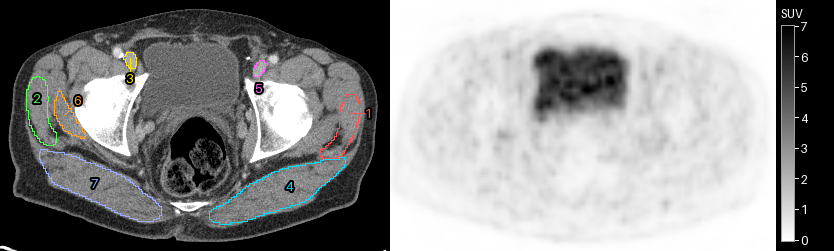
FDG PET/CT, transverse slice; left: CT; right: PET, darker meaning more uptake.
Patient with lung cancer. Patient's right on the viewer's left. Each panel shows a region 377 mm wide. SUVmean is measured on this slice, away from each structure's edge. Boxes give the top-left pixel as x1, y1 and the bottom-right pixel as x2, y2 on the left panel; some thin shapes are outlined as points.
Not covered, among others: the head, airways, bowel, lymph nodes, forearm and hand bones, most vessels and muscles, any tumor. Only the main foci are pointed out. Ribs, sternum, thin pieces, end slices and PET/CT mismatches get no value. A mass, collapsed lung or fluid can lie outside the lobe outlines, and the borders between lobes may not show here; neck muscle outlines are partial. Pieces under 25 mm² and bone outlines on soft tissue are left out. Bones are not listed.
The slice passes through the pelvis.
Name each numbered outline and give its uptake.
1: left gluteus medius, mean SUV 0.8
2: right gluteus medius, mean SUV 0.8
3: right external iliac or femoral vein
4: left gluteus maximus, mean SUV 0.7
5: left external iliac or femoral vein
6: right gluteus minimus, mean SUV 0.9
7: right gluteus maximus, mean SUV 0.7
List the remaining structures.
Bladder: x1=143 y1=43 x2=238 y2=114; peak above the display maximum of SUV 7
Left external iliac or femoral artery: x1=268 y1=54 x2=278 y2=64
Right external iliac or femoral artery: x1=112 y1=48 x2=122 y2=58
Left gluteus minimus: x1=303 y1=83 x2=339 y2=148; mean SUV 0.8
Left iliopsoas muscle: x1=268 y1=56 x2=316 y2=82; mean SUV 1.0
Right iliopsoas muscle: x1=72 y1=46 x2=122 y2=75; mean SUV 1.0